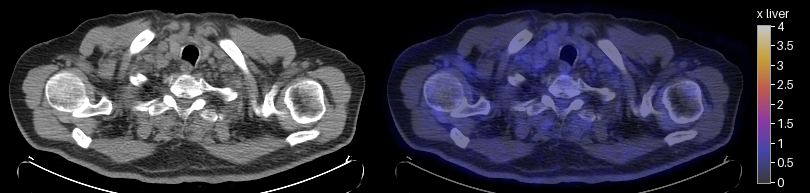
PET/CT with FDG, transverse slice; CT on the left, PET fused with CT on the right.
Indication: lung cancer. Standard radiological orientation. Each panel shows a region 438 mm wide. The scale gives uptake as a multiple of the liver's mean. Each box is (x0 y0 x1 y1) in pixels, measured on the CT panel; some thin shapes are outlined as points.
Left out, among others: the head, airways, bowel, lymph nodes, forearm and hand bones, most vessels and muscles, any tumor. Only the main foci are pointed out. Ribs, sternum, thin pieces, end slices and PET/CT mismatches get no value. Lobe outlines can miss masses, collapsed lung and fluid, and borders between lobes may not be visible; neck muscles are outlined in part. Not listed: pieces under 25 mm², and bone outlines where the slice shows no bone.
The slice passes through the thoracic inlet.
The left thyroid lobe is at (191 38 211 59). Right thyroid lobe at (170 37 191 58). The left deep back muscles are at (186 113 210 139), mean uptake 0.5 times the liver's. Right deep back muscles, (152 111 176 135), mean uptake 0.6 times the liver's. The left clavicle is at (222 41 247 71) and (254 106 266 118). Right clavicle at (130 31 152 53). Left humerus (285 80 325 122): mean uptake 0.3 times the liver's. Right humerus, (46 72 86 113), mean uptake 0.4 times the liver's. The left scapula is at (261 90 290 119) and (288 129 317 143), mean uptake 0.3 times the liver's. The right scapula is at (71 97 111 117) and (72 128 89 146), mean uptake 0.5 times the liver's. Vertebrae (parts of two levels) (170 76 201 97) and (149 96 175 114) and (193 100 202 105) and (185 103 203 114) and (201 110 216 121): mean uptake 0.6 times the liver's. The right ribs are at (129 73 145 85) and (136 100 155 110). The left rib is at (204 83 211 89) and (220 88 237 101).